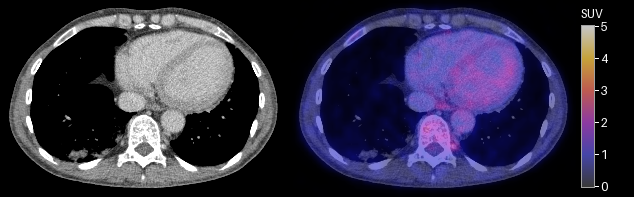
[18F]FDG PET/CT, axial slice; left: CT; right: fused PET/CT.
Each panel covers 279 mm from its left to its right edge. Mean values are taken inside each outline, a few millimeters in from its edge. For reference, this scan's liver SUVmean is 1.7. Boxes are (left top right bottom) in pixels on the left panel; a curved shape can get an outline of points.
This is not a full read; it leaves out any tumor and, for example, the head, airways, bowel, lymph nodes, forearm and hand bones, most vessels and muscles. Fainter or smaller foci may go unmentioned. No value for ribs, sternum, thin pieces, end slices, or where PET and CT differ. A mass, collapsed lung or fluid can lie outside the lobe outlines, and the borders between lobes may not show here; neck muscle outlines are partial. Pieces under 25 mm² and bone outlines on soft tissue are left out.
Chest.
Left lower lobe (176 69 258 163): SUVmean 0.4, well below the liver. Right lower lobe, (31 38 113 152) and (111 119 117 126) and (118 111 123 119), SUVmean 0.3, well below the liver. The right middle lobe is at (73 27 125 45). Left upper lobe at (228 44 252 73). The myocardium is at outline 205,38 215,38 226,44 233,58 232,79 226,90 212,102 199,106 180,105 173,97 193,100 207,95 225,76 225,54 219,46 208,43 167,80 165,88 160,85 159,75 166,64, SUVmean 1.5, similar to the liver. Right atrium, (116 54 153 91), SUVmean 1.2, below the liver. Left ventricle, (166 44 226 99), SUVmean 1.5, similar to the liver. The right ventricle is at (130 31 209 77), SUVmean 1.1, below the liver. The aorta is at (160 109 184 133), SUVmean 1.4, below the liver. The inferior vena cava is at (119 92 144 111), SUVmean 1.1, below the liver. Left deep back muscles (146 164 190 183): SUVmean 0.7. Right deep back muscles, (96 163 139 180), SUVmean 0.6. Vertebra (117 115 165 165): SUVmean 1.8. Right ribs at (55 28 75 45) and (31 59 41 73) and (26 90 33 103) and (26 117 33 131) and (40 149 54 162) and (79 160 97 168). Left ribs at (216 28 232 41) and (252 63 260 75) and (259 94 263 106) and (250 121 256 134) and (224 154 240 167) and (180 160 194 170).